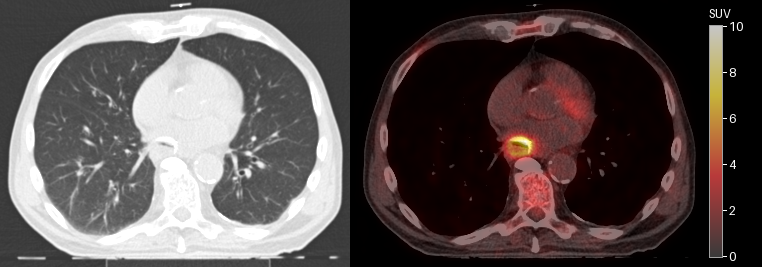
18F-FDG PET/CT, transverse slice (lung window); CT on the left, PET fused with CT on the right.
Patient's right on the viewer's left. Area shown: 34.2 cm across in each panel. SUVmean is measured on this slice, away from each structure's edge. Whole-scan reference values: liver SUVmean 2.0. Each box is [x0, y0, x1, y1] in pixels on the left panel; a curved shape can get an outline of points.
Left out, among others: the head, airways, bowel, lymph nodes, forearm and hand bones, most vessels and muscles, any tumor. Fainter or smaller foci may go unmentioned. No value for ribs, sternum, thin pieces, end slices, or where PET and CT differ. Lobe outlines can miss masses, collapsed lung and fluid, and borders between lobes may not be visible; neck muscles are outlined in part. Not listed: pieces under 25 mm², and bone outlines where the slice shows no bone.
The slice passes through the chest.
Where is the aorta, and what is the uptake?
At [195, 154, 221, 182] and [170, 90, 197, 116]; SUVmean 1.3, below the liver.
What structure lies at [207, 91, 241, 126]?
Myocardium, SUVmean 2.5, above the liver.
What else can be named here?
Vertebrae (parts of two levels): [147, 159, 217, 238] and [178, 237, 184, 252]; SUVmean 2.5
Left deep back muscles: [185, 231, 234, 247]; SUVmean 0.8
Left atrium: [153, 116, 224, 150]; SUVmean 1.2 outside the focus, below the liver
Right ribs: [38, 54, 61, 92] and [27, 127, 34, 150] and [31, 168, 43, 192] and [45, 205, 66, 227] and outline 144,223 148,223 144,230 120,241 115,243 102,243 101,241 104,237 131,230
Left ventricle: [201, 100, 212, 113]
Left ribs: [250, 30, 278, 49] and [310, 83, 320, 115] and [318, 139, 326, 159] and [307, 171, 318, 190] and [287, 199, 303, 219] and [235, 228, 266, 238]
Right atrium: [132, 71, 169, 126]; SUVmean 1.2, below the liver
Left lower lobe: [212, 103, 318, 224]; SUVmean 0.3, well below the liver
Sternum: [158, 20, 191, 39]
Right middle lobe: [41, 42, 166, 129]; SUVmean 0.2, well below the liver
Right lower lobe: [33, 99, 155, 235]; SUVmean 0.4, well below the liver
Right ventricle: [185, 62, 229, 95]; SUVmean 1.3, below the liver
Right deep back muscles: [135, 230, 177, 249]; SUVmean 1.0
Right upper lobe: [122, 37, 178, 58]
Left upper lobe: [182, 33, 311, 136]; SUVmean 0.2, well below the liver
A focus of increased uptake lies at the edge of the left atrium, at [149, 134, 181, 159]; peak SUV 9.6 in this picture.